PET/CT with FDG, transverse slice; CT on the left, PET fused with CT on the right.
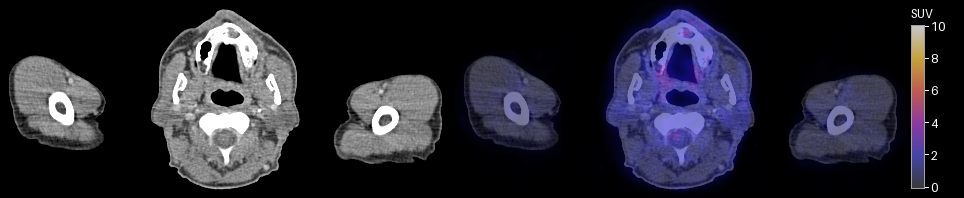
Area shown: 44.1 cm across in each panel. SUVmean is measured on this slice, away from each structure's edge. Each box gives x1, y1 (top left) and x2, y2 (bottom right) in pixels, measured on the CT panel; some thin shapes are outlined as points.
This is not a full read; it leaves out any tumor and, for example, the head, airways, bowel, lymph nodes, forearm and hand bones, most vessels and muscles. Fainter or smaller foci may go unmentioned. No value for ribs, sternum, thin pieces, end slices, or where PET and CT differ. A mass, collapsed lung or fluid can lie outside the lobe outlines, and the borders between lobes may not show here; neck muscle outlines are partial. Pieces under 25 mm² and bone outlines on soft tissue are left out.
Level of the upper cervical spine.
Left humerus, x1=372 y1=105 x2=397 y2=135, SUVmean about 0.9. The right humerus is at x1=49 y1=92 x2=73 y2=124, SUVmean about 0.9. The cervical vertebra is at x1=202 y1=113 x2=247 y2=133 and x1=222 y1=150 x2=229 y2=161, SUVmean about 1.9.